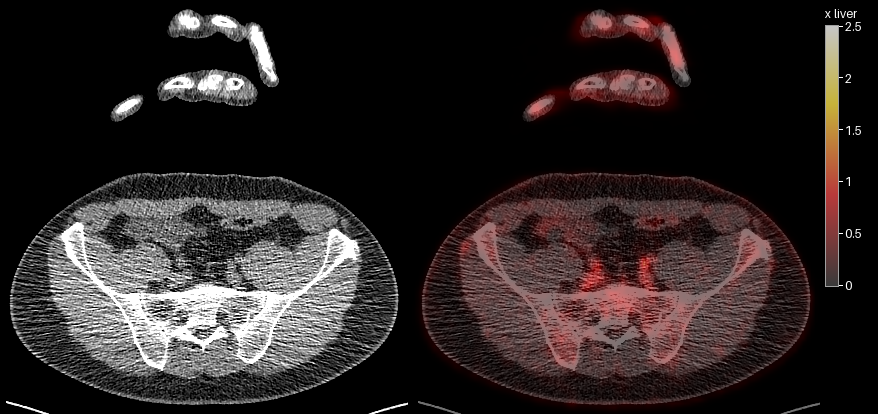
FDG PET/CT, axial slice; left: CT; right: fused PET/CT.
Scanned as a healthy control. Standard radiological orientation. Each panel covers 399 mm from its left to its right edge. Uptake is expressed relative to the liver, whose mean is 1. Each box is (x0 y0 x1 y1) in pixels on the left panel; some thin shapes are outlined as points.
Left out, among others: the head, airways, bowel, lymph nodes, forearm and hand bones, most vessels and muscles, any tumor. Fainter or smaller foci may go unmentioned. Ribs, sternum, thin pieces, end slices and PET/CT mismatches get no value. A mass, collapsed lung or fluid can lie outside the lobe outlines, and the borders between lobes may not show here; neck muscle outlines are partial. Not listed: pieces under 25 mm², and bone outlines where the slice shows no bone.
The slice passes through the pelvis.
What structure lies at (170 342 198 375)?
Right deep back muscles, mean uptake 0.2 times the liver's.
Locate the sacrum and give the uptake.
At (141 282 266 349); mean uptake 0.4 times the liver's.
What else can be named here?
Left deep back muscles: (207 341 236 372); mean uptake 0.1 times the liver's
Left iliac artery: (234 254 241 263)
Right iliopsoas: (85 236 167 290); mean uptake 0.2 times the liver's
Right gluteus maximus: outline 71,327 84,328 97,338 129,348 138,359 140,370 130,372 100,357 71,332; mean uptake 0.2 times the liver's
Left gluteus maximus: (264 328 335 369); mean uptake 0.2 times the liver's
Right iliac vein: (168 271 183 284)
Right iliac artery: (176 258 184 267)
Right gluteus medius: (48 258 127 340); mean uptake 0.2 times the liver's
Left iliac vein: (225 267 240 283)
Left iliopsoas: (241 236 327 289); mean uptake 0.1 times the liver's
Left gluteus medius: (279 261 357 338); mean uptake 0.1 times the liver's
Left ilium: outline 333,228 357,244 357,258 355,261 345,260 291,301 276,321 264,354 253,363 245,363 237,357 237,339 264,307 267,291 287,293 318,273 324,264 328,236; mean uptake 0.3 times the liver's
Right ilium: outline 76,222 83,225 84,250 93,270 122,293 140,294 141,309 166,336 167,357 163,369 144,361 122,311 67,257 59,236; mean uptake 0.4 times the liver's